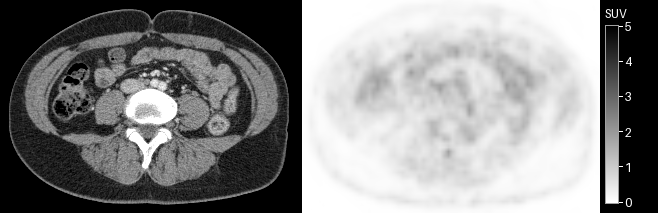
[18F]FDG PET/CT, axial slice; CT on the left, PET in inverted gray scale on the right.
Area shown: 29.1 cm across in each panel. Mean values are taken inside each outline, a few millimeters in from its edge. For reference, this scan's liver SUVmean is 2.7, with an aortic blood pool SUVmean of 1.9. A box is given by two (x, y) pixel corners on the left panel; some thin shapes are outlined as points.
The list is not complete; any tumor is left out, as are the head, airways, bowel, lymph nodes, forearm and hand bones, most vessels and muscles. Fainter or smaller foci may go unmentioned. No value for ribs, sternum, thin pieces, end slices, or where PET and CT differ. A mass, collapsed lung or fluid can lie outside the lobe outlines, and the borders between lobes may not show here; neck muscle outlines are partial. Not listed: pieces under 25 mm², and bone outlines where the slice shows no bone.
Abdomen.
Left common iliac artery at (160, 81)-(166, 90). The right common iliac artery is at (151, 80)-(157, 86). Inferior vena cava (121, 78)-(143, 93): SUVmean 1.4, below the liver. Left deep back muscles (155, 141)-(211, 183): SUVmean 0.6. Right deep back muscles, (84, 140)-(139, 180), SUVmean 0.6. The left psoas is at (178, 95)-(206, 128), SUVmean 0.8. Right psoas (95, 91)-(123, 123): SUVmean 0.6. Vertebra: (126, 89)-(176, 123) and outline (161, 129) (170, 132) (170, 137) (166, 134) (166, 139) (157, 144) (148, 165) (144, 168) (143, 151) (131, 139) (131, 134) (136, 132) (146, 143) (150, 143) (163, 131).